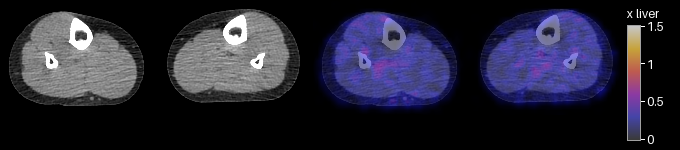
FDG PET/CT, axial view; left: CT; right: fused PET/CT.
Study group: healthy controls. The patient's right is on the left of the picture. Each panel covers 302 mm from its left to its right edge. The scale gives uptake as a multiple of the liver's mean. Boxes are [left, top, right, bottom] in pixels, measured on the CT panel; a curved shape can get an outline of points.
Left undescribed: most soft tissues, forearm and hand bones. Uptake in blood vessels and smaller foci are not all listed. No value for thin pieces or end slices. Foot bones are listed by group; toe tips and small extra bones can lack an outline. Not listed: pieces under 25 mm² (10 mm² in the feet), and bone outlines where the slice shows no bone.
Lower legs.
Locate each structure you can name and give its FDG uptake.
Anatomy and uptake:
Left fibula: [251, 53, 264, 68]
Right fibula: [45, 52, 57, 68]
Left tibia: [223, 15, 246, 45]; mean uptake 0.1 times the liver's
Right tibia: [69, 18, 92, 50]; mean uptake 0.1 times the liver's